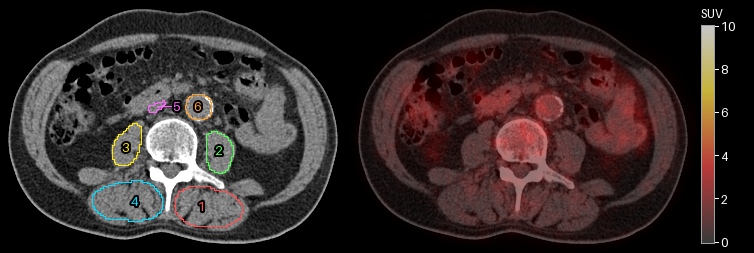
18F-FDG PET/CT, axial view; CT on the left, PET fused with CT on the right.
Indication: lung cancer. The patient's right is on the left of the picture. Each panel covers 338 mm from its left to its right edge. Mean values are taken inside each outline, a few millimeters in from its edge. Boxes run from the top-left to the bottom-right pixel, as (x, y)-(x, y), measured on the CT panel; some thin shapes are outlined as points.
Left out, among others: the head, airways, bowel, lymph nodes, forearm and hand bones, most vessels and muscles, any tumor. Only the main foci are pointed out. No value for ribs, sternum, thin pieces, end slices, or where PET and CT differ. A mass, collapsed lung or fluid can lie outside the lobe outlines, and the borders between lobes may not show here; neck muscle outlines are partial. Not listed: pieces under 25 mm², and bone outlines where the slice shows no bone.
The slice passes through the abdomen.
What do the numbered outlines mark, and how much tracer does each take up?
1: left deep back muscles, SUVmean about 0.9
2: left psoas, SUVmean about 1.0
3: right psoas, SUVmean about 0.9
4: right deep back muscles, SUVmean about 0.8
5: inferior vena cava
6: aorta, SUVmean about 2.3
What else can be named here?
Vertebra: outline (168, 119) (181, 120) (190, 126) (196, 136) (194, 162) (200, 170) (224, 185) (218, 187) (207, 179) (194, 176) (188, 181) (177, 181) (171, 188) (166, 210) (165, 185) (151, 178) (151, 168) (173, 179) (189, 167) (187, 162) (158, 161) (146, 149) (149, 130) (155, 123); SUVmean about 2.3